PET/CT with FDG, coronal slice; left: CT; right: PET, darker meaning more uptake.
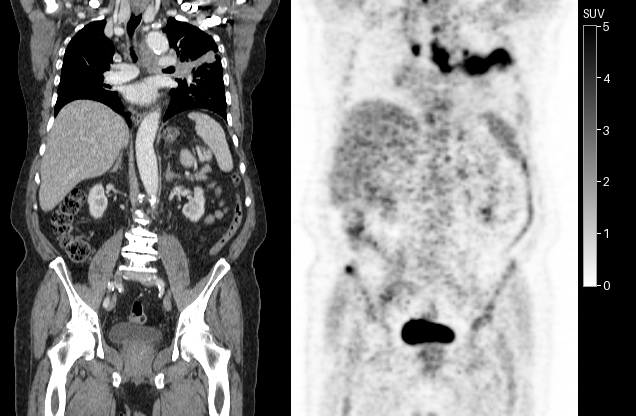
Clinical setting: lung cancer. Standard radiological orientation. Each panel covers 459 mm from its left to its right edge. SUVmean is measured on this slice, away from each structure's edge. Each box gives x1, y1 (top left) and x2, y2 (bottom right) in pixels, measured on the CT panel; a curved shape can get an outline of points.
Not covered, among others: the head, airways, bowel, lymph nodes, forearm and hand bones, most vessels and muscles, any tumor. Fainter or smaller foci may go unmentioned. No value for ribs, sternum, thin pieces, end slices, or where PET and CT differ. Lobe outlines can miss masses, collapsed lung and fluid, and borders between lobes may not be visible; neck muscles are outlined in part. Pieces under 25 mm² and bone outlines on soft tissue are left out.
The plane lies in the middle of the trunk.
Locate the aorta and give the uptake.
At x1=135 y1=109 x2=159 y2=201 and x1=146 y1=32 x2=168 y2=51; SUVmean 1.8, similar to the liver.
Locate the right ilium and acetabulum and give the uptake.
Outline 56,257 61,257 63,260 68,280 79,297 95,311 102,357 96,355 96,345 94,344 93,346 90,337 86,333 83,331 70,331 68,327 68,322 72,318 68,290 54,268 49,265 49,262; SUVmean 1.4 away from the focus.
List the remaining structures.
Right adrenal gland: x1=111 y1=152 x2=121 y2=171
Right middle lobe: x1=59 y1=73 x2=110 y2=91; SUVmean 0.5, well below the liver
Right gluteus medius: x1=31 y1=270 x2=57 y2=346; SUVmean 1.3
Urinary bladder: x1=109 y1=322 x2=161 y2=344; peak above SUV 5, the top of the scale
Left humerus: x1=236 y1=0 x2=245 y2=3
Vertebrae (parts of five levels): x1=139 y1=195 x2=142 y2=198 and x1=136 y1=210 x2=140 y2=214 and x1=135 y1=219 x2=148 y2=224 and x1=132 y1=227 x2=156 y2=235 and x1=122 y1=232 x2=156 y2=252 and x1=119 y1=253 x2=156 y2=271; SUVmean 1.5
Left ribs: x1=175 y1=15 x2=187 y2=21 and x1=199 y1=26 x2=204 y2=29 and x1=214 y1=36 x2=218 y2=40 and x1=219 y1=45 x2=223 y2=51 and x1=221 y1=58 x2=225 y2=68 and x1=223 y1=75 x2=228 y2=85 and x1=225 y1=92 x2=230 y2=104 and x1=227 y1=112 x2=231 y2=125 and x1=233 y1=135 x2=236 y2=145 and x1=240 y1=163 x2=244 y2=173 and x1=245 y1=197 x2=249 y2=203
Right clavicle: x1=90 y1=0 x2=98 y2=8
Liver: x1=38 y1=101 x2=126 y2=211; SUVmean 2.1
Right acetabulum: x1=90 y1=350 x2=93 y2=355
Left adrenal gland: x1=165 y1=163 x2=179 y2=181
Left upper lobe: x1=163 y1=17 x2=217 y2=53; SUVmean 0.7, well below the liver
Right inferior pubic (ischiopubic) ramus: x1=112 y1=373 x2=119 y2=387
Left lower lobe: x1=163 y1=66 x2=226 y2=121; SUVmean 0.8, well below the liver
Left thyroid lobe: x1=143 y1=2 x2=153 y2=21; SUVmean 1.6, below the liver
Pancreas: x1=190 y1=167 x2=210 y2=181; SUVmean 1.2, below the liver
Right kidney: x1=86 y1=184 x2=107 y2=218; SUVmean 2.3, similar to the liver
Left femur: x1=180 y1=330 x2=229 y2=415; SUVmean 1.1
Right lower lobe: outline 62,84 84,84 89,88 95,88 102,92 109,92 110,90 116,92 121,106 125,111 129,112 130,125 127,125 127,120 121,113 113,110 103,102 92,100 91,98 69,100 54,115 58,86; SUVmean 0.5, well below the liver
Right femur: x1=44 y1=326 x2=93 y2=415; SUVmean 1.1
Left inferior pubic (ischiopubic) ramus: x1=155 y1=373 x2=163 y2=389; SUVmean 1.0
Left gluteus minimus: x1=205 y1=287 x2=223 y2=342; SUVmean 0.8
Pulmonary artery: x1=106 y1=64 x2=136 y2=81 and x1=160 y1=56 x2=174 y2=66; SUVmean 1.7, below the liver
Left ilium and acetabulum: outline 222,257 229,267 210,290 201,315 203,323 207,326 207,331 206,333 193,331 188,334 182,341 181,348 180,346 178,347 179,351 182,350 187,356 187,359 179,355 172,361 180,313 207,286 214,264; SUVmean 1.8
Right thyroid lobe: x1=118 y1=0 x2=129 y2=21; SUVmean 1.8, similar to the liver
Left gluteus medius: x1=219 y1=272 x2=238 y2=338; SUVmean 1.1
Inferior vena cava: x1=121 y1=127 x2=128 y2=147
Right iliac vein: x1=113 y1=270 x2=120 y2=284 and x1=108 y1=296 x2=115 y2=310
Left atrium: x1=124 y1=79 x2=156 y2=104; SUVmean 1.6, below the liver
Stomach: x1=162 y1=127 x2=177 y2=143; SUVmean 2.2, similar to the liver
Left kidney: x1=182 y1=186 x2=204 y2=222; SUVmean 2.1, similar to the liver
Left iliac vein: x1=140 y1=275 x2=156 y2=286 and x1=163 y1=294 x2=171 y2=310; SUVmean 1.0, below the liver
Left iliac artery: x1=158 y1=279 x2=162 y2=284
Right upper lobe: x1=61 y1=19 x2=114 y2=74; SUVmean 0.5, well below the liver
Left clavicle: x1=181 y1=4 x2=188 y2=8
Right humerus: x1=44 y1=0 x2=56 y2=12
Right gluteus minimus: x1=48 y1=281 x2=69 y2=338; SUVmean 0.9
Portal and splenic vein: x1=198 y1=152 x2=210 y2=160
Right iliac artery: x1=103 y1=296 x2=109 y2=306 and x1=107 y1=283 x2=112 y2=289
Spleen: x1=188 y1=112 x2=232 y2=171 and x1=179 y1=148 x2=194 y2=168; SUVmean 2.1, similar to the liver
Left iliopsoas: x1=160 y1=234 x2=212 y2=308; SUVmean 0.9
Right ribs: x1=92 y1=17 x2=103 y2=21 and x1=75 y1=24 x2=82 y2=31 and x1=65 y1=37 x2=69 y2=44 and x1=59 y1=47 x2=64 y2=55 and x1=56 y1=60 x2=61 y2=68 and x1=54 y1=75 x2=59 y2=85 and x1=52 y1=94 x2=56 y2=106 and x1=47 y1=118 x2=53 y2=130 and x1=40 y1=144 x2=44 y2=155 and x1=35 y1=174 x2=39 y2=183
Right iliopsoas: outline 118,230 121,234 120,243 112,271 98,304 95,308 91,308 83,301 72,283 74,285 76,281 85,285 89,282 90,264 94,253; SUVmean 1.6
Increased uptake in the chest, left of the midline, next to the left upper lobe and the left lower lobe covers x1=167 y1=47 x2=220 y2=76 (peak above SUV 5, the top of the scale). An area of increased uptake lies in the chest, near the midline, next to the aorta, covering x1=139 y1=39 x2=162 y2=74; peak above SUV 5, the top of the scale. There is a focus of increased uptake in the chest, right of the midline (peak above SUV 5, the top of the scale), at x1=120 y1=43 x2=129 y2=55. A focus of increased uptake lies in the right ilium, at x1=55 y1=266 x2=60 y2=273; peak above SUV 5, the top of the scale. There is a focus of increased uptake in the lower neck, near the midline, next to the right thyroid lobe (peak SUV 4.9 in this picture), at x1=130 y1=0 x2=136 y2=5. There is a focus of increased uptake in the lower neck or upper chest, near the midline, next to the aorta (peak SUV 4.2 in this picture), at x1=141 y1=26 x2=148 y2=33.